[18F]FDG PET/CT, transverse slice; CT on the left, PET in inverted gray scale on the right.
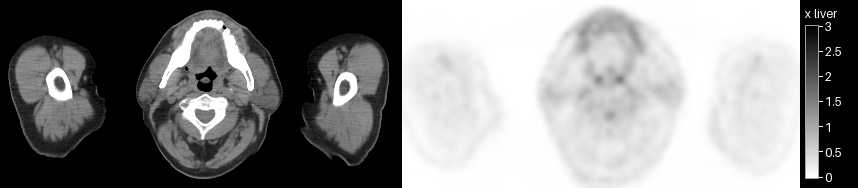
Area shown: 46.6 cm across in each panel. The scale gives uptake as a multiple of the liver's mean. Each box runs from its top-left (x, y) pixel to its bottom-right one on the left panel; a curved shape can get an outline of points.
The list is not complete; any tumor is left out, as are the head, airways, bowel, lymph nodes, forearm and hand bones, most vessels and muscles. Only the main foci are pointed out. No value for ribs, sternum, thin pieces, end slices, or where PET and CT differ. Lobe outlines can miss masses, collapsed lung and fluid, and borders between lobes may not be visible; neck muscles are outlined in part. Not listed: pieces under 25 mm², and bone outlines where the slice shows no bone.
Level of the upper cervical spine.
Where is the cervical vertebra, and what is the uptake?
At (179, 94) to (226, 138); about 0.6 x liver.
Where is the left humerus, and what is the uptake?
At (333, 72) to (356, 105); about 0.3 x liver.
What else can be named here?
Right humerus: (47, 68) to (71, 100); about 0.3 x liver
Focal uptake at the level of the upper neck, left of the midline, in front of the spine, at (215, 77) to (219, 81): up to 1.6 x liver.